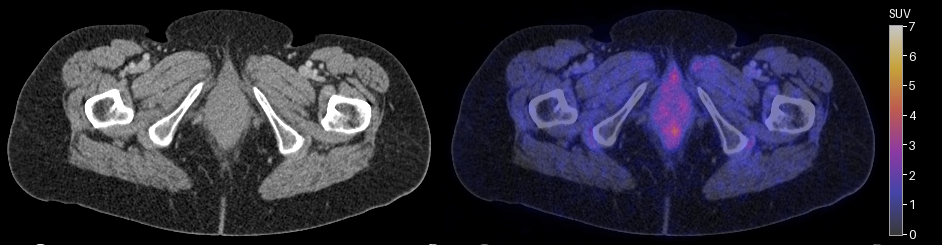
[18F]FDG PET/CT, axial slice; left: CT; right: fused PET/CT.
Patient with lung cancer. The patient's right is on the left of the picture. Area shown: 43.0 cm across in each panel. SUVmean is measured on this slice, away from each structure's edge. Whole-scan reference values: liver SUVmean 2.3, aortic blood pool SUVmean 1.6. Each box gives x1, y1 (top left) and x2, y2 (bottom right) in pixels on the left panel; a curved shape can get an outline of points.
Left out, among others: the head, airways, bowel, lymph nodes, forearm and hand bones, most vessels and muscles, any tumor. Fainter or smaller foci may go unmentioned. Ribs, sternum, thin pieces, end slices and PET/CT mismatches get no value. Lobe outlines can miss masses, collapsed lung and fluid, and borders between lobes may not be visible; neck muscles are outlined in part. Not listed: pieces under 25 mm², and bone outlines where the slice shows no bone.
Pelvis.
Outlined structures:
Left gluteus maximus: x1=263 y1=144 x2=371 y2=200; SUVmean 0.7
Right gluteus maximus: x1=72 y1=138 x2=188 y2=189; SUVmean 0.6
Left iliopsoas: x1=321 y1=86 x2=334 y2=98
Left inferior pubic (ischiopubic) ramus and ischium: outline 254,87 265,96 274,114 302,139 296,151 286,154 280,151 277,133 258,103 252,91; SUVmean 0.7
Right inferior pubic (ischiopubic) ramus and ischium: outline 200,82 202,88 177,121 170,143 155,143 149,135 150,127 171,115; SUVmean 0.7
Left femur: x1=322 y1=95 x2=371 y2=133; SUVmean 0.7
Right femur: x1=85 y1=89 x2=132 y2=127; SUVmean 0.7